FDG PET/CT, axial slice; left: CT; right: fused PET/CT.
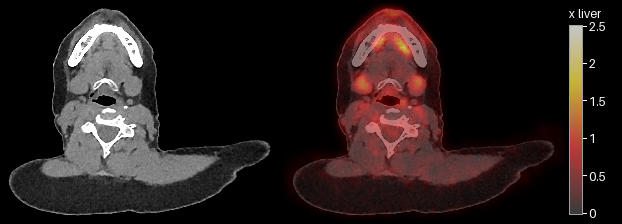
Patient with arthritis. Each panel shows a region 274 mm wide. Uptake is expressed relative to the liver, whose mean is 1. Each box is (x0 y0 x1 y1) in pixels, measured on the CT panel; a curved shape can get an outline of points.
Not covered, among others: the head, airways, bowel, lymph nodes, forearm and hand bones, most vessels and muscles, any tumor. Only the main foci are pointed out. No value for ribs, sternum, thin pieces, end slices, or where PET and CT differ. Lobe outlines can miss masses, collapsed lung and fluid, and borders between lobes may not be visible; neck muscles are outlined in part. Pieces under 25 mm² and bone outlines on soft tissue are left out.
Level of the middle cervical spine.
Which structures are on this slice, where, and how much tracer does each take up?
Cervical vertebrae (parts of two levels) at (103 108 113 111) and outline 97,115 127,117 125,125 134,123 133,137 117,140 108,154 102,156 99,141 93,134 82,130 85,123 94,123.
Focal uptake at the level of the middle of the neck, over 4 cm in front of the spine, near the midline, at (114 39 124 51): peak uptake 1.9 times the liver's mean.